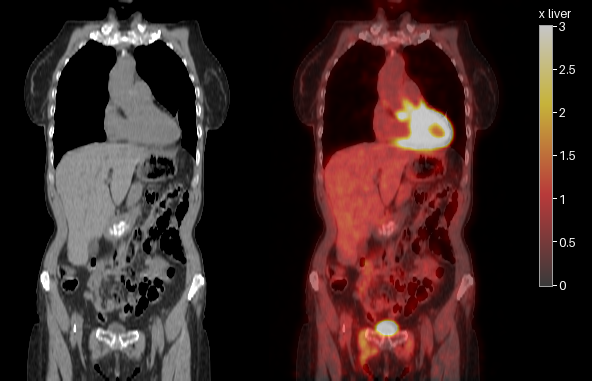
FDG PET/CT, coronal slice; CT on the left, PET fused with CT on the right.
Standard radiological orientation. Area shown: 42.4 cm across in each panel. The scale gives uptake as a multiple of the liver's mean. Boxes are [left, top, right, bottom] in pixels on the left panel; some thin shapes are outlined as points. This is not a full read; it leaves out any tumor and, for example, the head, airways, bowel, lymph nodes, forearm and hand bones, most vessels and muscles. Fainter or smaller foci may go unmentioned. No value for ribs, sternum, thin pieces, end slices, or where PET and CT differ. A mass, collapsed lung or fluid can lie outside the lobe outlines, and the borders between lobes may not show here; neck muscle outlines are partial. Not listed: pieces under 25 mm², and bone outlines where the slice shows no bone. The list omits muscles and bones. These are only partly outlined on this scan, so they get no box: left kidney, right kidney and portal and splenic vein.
The plane lies in the front part of the trunk.
| Structure | Location | Uptake |
|---|---|---|
| bladder | [108, 325, 124, 333] | peak above the display maximum of 3 x liver |
| gallbladder | [88, 237, 97, 255] | - |
| liver | [56, 144, 150, 264] | mean uptake on this slice 1.0 times the whole liver's mean |
| lower lobe of the left lung | [182, 116, 195, 155] | - |
| lower lobe of the right lung | [53, 131, 93, 165] | about 0.2 x liver |
| middle lobe of the right lung | [55, 97, 107, 140] | about 0.1 x liver |
| upper lobe of the left lung | [135, 41, 194, 121] | about 0.2 x liver |
| upper lobe of the right lung | [57, 41, 114, 99] | about 0.2 x liver |
| pancreas | [127, 181, 142, 205] | - |
| stomach with its contents | [136, 153, 177, 186] and [117, 215, 131, 230] and [132, 206, 140, 214] | about 0.6 x liver |
| heart muscle | [141, 109, 181, 143] | above the display maximum of 3 x liver |
| right atrium | [104, 100, 123, 140] | about 0.9 x liver |
| left ventricle | [152, 116, 176, 140] | about 2.4 x liver |
| right ventricle | [122, 100, 156, 143] | about 1.6 x liver |
| aorta | [108, 53, 134, 111] | about 0.8 x liver |
| left external iliac or femoral artery | [156, 319, 163, 346] | - |
| right external iliac or femoral artery | [70, 312, 76, 346] | - |
| left femoral vein | [152, 325, 157, 346] | - |
| right external iliac or femoral vein | [76, 315, 82, 339] | - |
| pulmonary artery | [132, 81, 151, 99] | about 0.8 x liver |